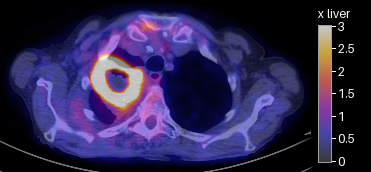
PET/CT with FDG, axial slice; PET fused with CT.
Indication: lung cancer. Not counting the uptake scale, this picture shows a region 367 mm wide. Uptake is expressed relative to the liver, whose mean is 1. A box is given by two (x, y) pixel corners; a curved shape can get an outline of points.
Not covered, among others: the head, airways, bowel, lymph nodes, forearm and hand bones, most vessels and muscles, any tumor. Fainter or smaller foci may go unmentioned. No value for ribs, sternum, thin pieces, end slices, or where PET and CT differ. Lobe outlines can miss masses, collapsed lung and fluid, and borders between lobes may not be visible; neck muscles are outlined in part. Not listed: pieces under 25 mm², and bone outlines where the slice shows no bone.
Level of the thoracic inlet.
On this slice:
- Left upper lobe: (160, 53)-(229, 131); mean uptake 0.2 times the liver's
- Right upper lobe: (89, 93)-(114, 122) and (117, 49)-(142, 65)
- Left deep back muscles: (152, 134)-(172, 148)
- Right deep back muscles: (121, 134)-(144, 148); mean uptake 0.8 times the liver's
- Left clavicle: (173, 26)-(194, 43); mean uptake 0.8 times the liver's
- Right clavicle: (125, 24)-(146, 41); mean uptake 1.1 times the liver's
- Left scapula: outline (267, 92) (274, 99) (260, 108) (256, 122) (249, 130) (253, 148) (246, 149) (243, 133) (238, 130) (232, 132) (227, 139) (218, 138) (203, 145) (246, 118) (257, 98); mean uptake 0.6 times the liver's
- Right scapula: outline (40, 78) (52, 84) (50, 101) (56, 111) (74, 129) (89, 132) (92, 135) (90, 140) (62, 128) (55, 131) (51, 140) (46, 138) (44, 133) (52, 125) (54, 114) (48, 104) (47, 89) (37, 83)
- Sternum: (141, 15)-(178, 33)
- Vertebrae (parts of two levels): (141, 88)-(166, 112) and (129, 110)-(174, 139); mean uptake 1.2 times the liver's
- Right ribs: (99, 36)-(117, 60) and (82, 78)-(90, 89) and outline (137, 107) (140, 109) (139, 117) (123, 131) (108, 136) (100, 135) (101, 132) (108, 128) (115, 127) (130, 118) and (85, 109)-(93, 120)
- Left ribs: (200, 47)-(215, 62) and (228, 77)-(234, 90) and (224, 110)-(233, 122) and outline (166, 110) (169, 117) (180, 128) (203, 135) (204, 138) (195, 140) (177, 133) (174, 127) (164, 118)
Increased uptake in the chest, right of the midline, next to the right upper lobe covers (89, 54)-(147, 115) (peak over 3 x liver, where the scale ends).